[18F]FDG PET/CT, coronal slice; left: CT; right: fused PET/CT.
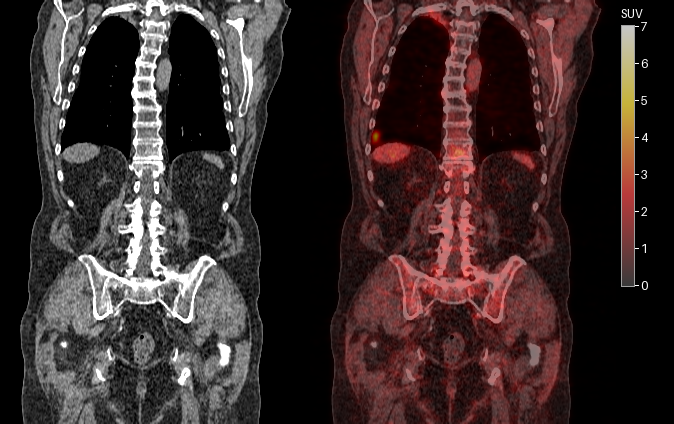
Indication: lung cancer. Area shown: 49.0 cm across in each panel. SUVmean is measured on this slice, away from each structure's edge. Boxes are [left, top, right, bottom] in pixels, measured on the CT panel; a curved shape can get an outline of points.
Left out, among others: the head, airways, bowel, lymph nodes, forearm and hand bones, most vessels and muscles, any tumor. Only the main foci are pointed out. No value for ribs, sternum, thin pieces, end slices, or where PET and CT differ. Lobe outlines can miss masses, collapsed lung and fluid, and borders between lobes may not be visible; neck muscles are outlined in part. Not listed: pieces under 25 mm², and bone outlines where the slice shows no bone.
The plane lies in the back part of the trunk.
On this slice:
Liver: [63, 143, 99, 162]; mean SUV 2.4
Lower lobe of the left lung: [166, 49, 229, 160]; mean SUV 0.4
Lower lobe of the right lung: [65, 45, 138, 157] and [61, 144, 64, 149]; mean SUV 0.4
Upper lobe of the left lung: [169, 15, 216, 59]; mean SUV 0.3
Upper lobe of the right lung: [82, 17, 138, 63]; mean SUV 0.4
Spleen: [202, 152, 223, 168]
Aorta: [156, 58, 172, 91]; mean SUV 1.6
Left paraspinal muscles: [165, 0, 174, 1]
Right paraspinal muscles: [138, 0, 146, 1]
Left gluteus maximus: [209, 386, 223, 412] and [234, 343, 246, 380]; mean SUV 0.7
Right gluteus maximus: outline 49,336 53,336 48,345 48,357 53,367 69,375 72,384 83,392 74,414 69,417 64,417 60,414 58,410 59,394 46,378 45,371 41,365 43,343; mean SUV 0.9
Left gluteus medius: [197, 266, 243, 340]; mean SUV 0.9
Right gluteus medius: [46, 261, 88, 329]; mean SUV 1.0
Left iliac bone: outline 202,255 207,255 213,259 215,264 209,266 195,291 193,314 190,320 183,322 172,314 173,306 181,294 183,286 180,274 188,274; mean SUV 1.9
Left ischium: [177, 366, 188, 384]; mean SUV 1.1
Left pelvic bone: [171, 349, 177, 361]
Right iliac bone: [78, 255, 110, 320]; mean SUV 1.8
Right ischium: [95, 368, 104, 380]
Right pelvic bone: [107, 349, 111, 359]
Sacrum: [105, 272, 181, 312]; mean SUV 1.6
Left femur: [219, 343, 229, 365]
Right femur: [62, 343, 64, 346]
Left scapula: outline 236,17 242,17 243,19 241,30 241,48 243,53 248,56 250,60 252,79 246,110 241,115 239,115 239,105 244,93 244,73 242,68 240,38 237,30 232,25 226,22 227,19 235,19 and [253, 0, 259, 3]; mean SUV 1.2
Right scapula: outline 54,0 60,0 61,8 66,17 70,17 72,15 72,18 67,23 66,31 64,34 63,59 58,69 61,88 59,102 55,102 54,94 58,82 58,69 61,57 61,43 65,21 64,17 60,14 56,7 and [74, 8, 82, 16]; mean SUV 1.1
Vertebrae (parts of 17 levels): [145, 0, 166, 7] and [135, 2, 150, 14] and [161, 2, 176, 14] and [144, 23, 164, 38] and [142, 38, 161, 52] and [136, 49, 158, 67] and [135, 62, 154, 78] and [132, 77, 154, 93] and [133, 94, 158, 108] and [134, 109, 160, 123] and [133, 124, 160, 142] and [133, 143, 160, 158] and [131, 161, 161, 177] and [134, 180, 139, 190] and [154, 182, 158, 192] and [126, 197, 141, 224] and [150, 201, 160, 215] and [118, 214, 141, 243] and [148, 220, 164, 237] and [125, 238, 141, 258] and [150, 240, 166, 256] and [110, 255, 135, 273] and [151, 257, 176, 275]; mean SUV 1.4
Right ribs: outline 125,4 133,4 135,8 131,8 130,10 115,10 114,12 109,12 108,14 104,14 102,16 102,13 106,9 118,8 119,6 124,6 and [140, 19, 144, 27] and [88, 26, 94, 35] and [79, 47, 85, 55] and [72, 66, 78, 74] and [68, 83, 73, 91] and [62, 99, 68, 110] and [59, 118, 64, 128] and [55, 143, 59, 153] and [57, 171, 62, 179] and [67, 199, 72, 205]
Left ribs: outline 177,4 178,6 179,4 182,4 186,8 195,9 200,13 203,20 194,14 191,14 190,12 186,12 185,10 177,10 175,8 and [166, 21, 168, 27] and [210, 30, 218, 38] and [218, 49, 223, 57] and [222, 68, 226, 76] and [222, 84, 228, 95] and [224, 101, 230, 112] and [226, 122, 232, 130] and [231, 144, 235, 155] and [231, 173, 235, 183] and [222, 203, 227, 211]